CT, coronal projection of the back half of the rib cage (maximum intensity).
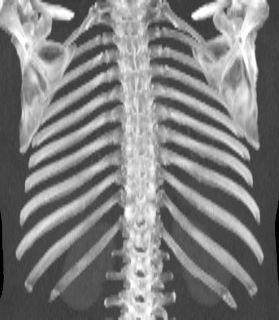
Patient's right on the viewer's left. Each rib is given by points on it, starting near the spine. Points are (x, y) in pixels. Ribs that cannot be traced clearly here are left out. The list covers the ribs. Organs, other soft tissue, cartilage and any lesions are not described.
Right 1st rib: (99, 11)
Right 2nd rib: (100, 20)
Right 3rd rib: (102, 39) (82, 48)
Right 4th rib: (104, 56) (84, 67) (64, 80)
Right 5th rib: (106, 76) (86, 89) (66, 101)
Right 6th rib: (107, 96) (88, 109) (67, 120)
Right 7th rib: (109, 117) (89, 128) (68, 140)
Right 8th rib: (110, 137) (90, 149) (70, 161)
Right 9th rib: (111, 159) (91, 171) (70, 184)
Right 10th rib: (112, 178) (91, 195) (70, 209)
Right 11th rib: (112, 201) (91, 219) (71, 236)
Right 12th rib: (112, 232) (92, 253) (71, 274)
Left 1st rib: (157, 7) (179, 28)
Left 2nd rib: (158, 18) (201, 38)
Left 3rd rib: (160, 32) (181, 37)
Left 4th rib: (162, 51) (183, 58)
Left 5th rib: (164, 70) (185, 78) (207, 90)
Left 6th rib: (165, 90) (187, 100) (208, 111)
Left 7th rib: (167, 112) (188, 121) (210, 132)
Left 8th rib: (168, 134) (189, 143) (211, 153)
Left 9th rib: (169, 157) (191, 168) (212, 178)
Left 10th rib: (170, 178) (191, 195) (212, 210)
Left 11th rib: (170, 205) (191, 229) (212, 247)
Left 12th rib: (171, 242) (192, 267) (213, 283)